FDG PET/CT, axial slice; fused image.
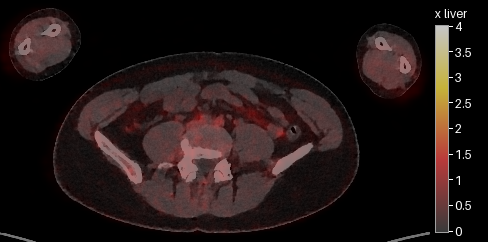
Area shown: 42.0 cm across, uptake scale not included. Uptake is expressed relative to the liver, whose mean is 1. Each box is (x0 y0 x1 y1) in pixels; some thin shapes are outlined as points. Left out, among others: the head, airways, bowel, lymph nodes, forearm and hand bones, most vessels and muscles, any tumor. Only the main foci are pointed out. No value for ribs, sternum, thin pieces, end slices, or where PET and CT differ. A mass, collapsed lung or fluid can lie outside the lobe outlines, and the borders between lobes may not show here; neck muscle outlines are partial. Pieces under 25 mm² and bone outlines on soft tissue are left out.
Level of the iliac crests.
Left common iliac artery at (215 115 223 124). The right common iliac artery is at (201 114 211 122). Left common iliac vein at (209 120 215 124). Right common iliac vein: (189 120 198 127). The left deep back muscles are at (212 175 271 215), mean uptake 0.2 times the liver's. The right deep back muscles are at (141 175 200 215), mean uptake 0.3 times the liver's. Left psoas, (235 123 271 159), mean uptake 0.3 times the liver's. Right psoas (144 122 182 161): mean uptake 0.3 times the liver's. Left ilium: outline 309,143 311,143 311,147 306,153 283,170 273,173 273,168 278,160. Right ilium, outline 96,131 140,168 140,181 133,182 121,165 99,147 95,139, mean uptake 0.5 times the liver's. Vertebrae (parts of two levels) at outline 184,140 193,151 203,149 220,154 212,158 192,158 195,170 190,170 183,178 178,165 186,158 186,152 181,147 and (215 160 231 179) and (159 163 171 168) and (213 171 225 181) and (187 172 195 181).